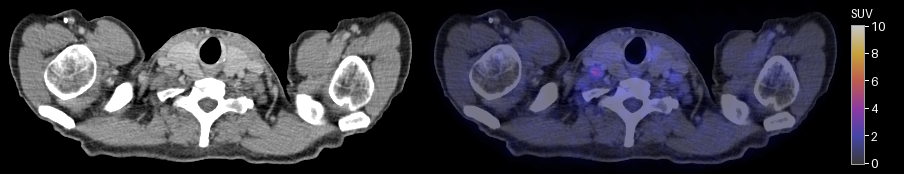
[18F]FDG PET/CT, axial slice; left: CT; right: fused PET/CT.
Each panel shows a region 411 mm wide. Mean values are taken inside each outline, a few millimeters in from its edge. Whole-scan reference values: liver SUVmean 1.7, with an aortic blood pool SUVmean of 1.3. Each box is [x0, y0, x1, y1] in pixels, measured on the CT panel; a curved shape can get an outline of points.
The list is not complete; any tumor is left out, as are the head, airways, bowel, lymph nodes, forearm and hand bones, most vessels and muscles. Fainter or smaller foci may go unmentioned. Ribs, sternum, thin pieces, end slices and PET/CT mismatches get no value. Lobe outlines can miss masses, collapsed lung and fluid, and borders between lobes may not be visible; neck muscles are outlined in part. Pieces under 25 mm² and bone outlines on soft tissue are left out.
The slice passes through the lower neck.
[{"structure": "left lobe of the thyroid", "location": "[226, 47, 239, 74]", "uptake": "mean SUV 1.2, below the liver"}, {"structure": "right lobe of the thyroid", "location": "[185, 46, 197, 71]"}, {"structure": "left paraspinal muscles (part)", "location": "[213, 117, 241, 140]", "uptake": "mean SUV 0.8"}, {"structure": "right paraspinal muscles (part)", "location": "[171, 114, 198, 140]", "uptake": "mean SUV 0.7"}, {"structure": "left clavicle", "location": "[295, 96, 325, 123]", "uptake": "mean SUV 0.6"}, {"structure": "right clavicle", "location": "[102, 83, 132, 111]", "uptake": "mean SUV 0.4"}, {"structure": "left humerus", "location": "[329, 55, 373, 111]", "uptake": "mean SUV 0.6"}, {"structure": "right humerus", "location": "[44, 45, 96, 99]", "uptake": "mean SUV 0.6"}, {"structure": "left scapula", "location": "[340, 110, 368, 131]", "uptake": "mean SUV 0.5"}, {"structure": "right scapula", "location": "[40, 105, 73, 128]", "uptake": "mean SUV 0.4"}, {"structure": "vertebrae (parts of two levels)", "location": "[195, 78, 224, 93] and outline 194,87 202,94 222,92 225,100 240,98 246,107 242,113 228,110 215,118 209,126 205,145 199,144 202,124 197,116 185,107 173,104 178,97 188,96", "uptake": "mean SUV 1.0"}, {"structure": "right rib", "location": "[158, 88, 181, 100]"}, {"structure": "left rib", "location": "[243, 97, 252, 107]"}]
Focal uptake in the lower neck, right of the midline, in front of the spine, at [166, 67, 175, 75]: SUV up to 3.2 here.